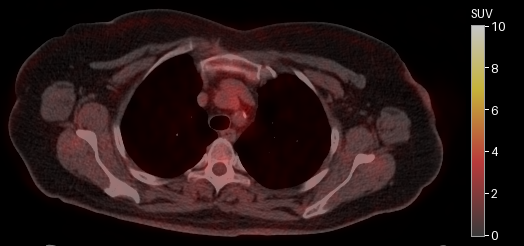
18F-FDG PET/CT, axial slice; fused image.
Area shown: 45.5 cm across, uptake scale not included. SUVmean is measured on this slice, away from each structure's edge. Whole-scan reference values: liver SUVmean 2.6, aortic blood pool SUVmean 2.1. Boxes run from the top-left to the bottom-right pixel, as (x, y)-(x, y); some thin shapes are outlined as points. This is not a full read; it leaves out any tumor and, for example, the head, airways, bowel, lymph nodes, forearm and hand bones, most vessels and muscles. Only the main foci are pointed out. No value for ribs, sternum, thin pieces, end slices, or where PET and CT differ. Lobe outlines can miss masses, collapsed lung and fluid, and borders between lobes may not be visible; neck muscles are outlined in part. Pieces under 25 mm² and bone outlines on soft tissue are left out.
The slice passes through the chest.
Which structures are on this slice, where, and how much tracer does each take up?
Outlined structures:
- Left upper lobe: (235, 76)-(329, 187); SUVmean 0.5, well below the liver
- Right upper lobe: (123, 56)-(215, 177); SUVmean 0.5, well below the liver
- Left deep back muscles: (221, 184)-(252, 204); SUVmean 1.2
- Right deep back muscles: (183, 181)-(212, 201); SUVmean 1.3
- Left scapula: outline (359, 153) (372, 154) (373, 158) (354, 169) (350, 178) (329, 198) (322, 212) (305, 216) (307, 207) (348, 176); SUVmean 1.1
- Right scapula: outline (79, 129) (95, 134) (99, 158) (113, 175) (136, 190) (137, 201) (128, 195) (106, 192) (108, 178) (92, 147) (77, 134); SUVmean 1.0
- Sternum: (201, 54)-(261, 78)
- Vertebra: outline (216, 139) (229, 142) (234, 153) (232, 170) (245, 176) (248, 186) (229, 181) (216, 189) (205, 177) (189, 181) (190, 173) (206, 169) (210, 147); SUVmean 1.8
- Right ribs: (146, 47)-(182, 75) and (115, 127)-(125, 158) and (197, 156)-(205, 165) and (130, 170)-(165, 184)
- Left ribs: (295, 71)-(315, 92) and (330, 130)-(337, 155) and (235, 158)-(243, 170) and (301, 170)-(326, 190)